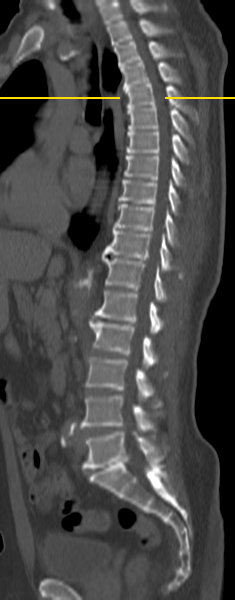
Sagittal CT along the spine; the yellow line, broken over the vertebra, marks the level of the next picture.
Level: T5.
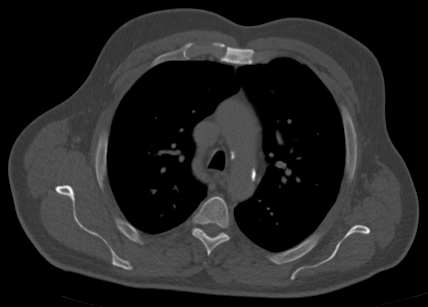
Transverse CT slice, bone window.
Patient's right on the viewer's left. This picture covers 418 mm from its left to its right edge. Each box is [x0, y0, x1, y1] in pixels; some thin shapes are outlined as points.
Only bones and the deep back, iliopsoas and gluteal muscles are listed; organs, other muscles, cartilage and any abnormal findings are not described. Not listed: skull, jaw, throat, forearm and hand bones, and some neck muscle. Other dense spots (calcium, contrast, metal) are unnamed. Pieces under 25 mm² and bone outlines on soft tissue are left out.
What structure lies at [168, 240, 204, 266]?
Right deep back muscles.
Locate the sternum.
At [219, 46, 255, 64].
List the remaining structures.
Left 4th rib: [342, 106, 355, 181]
Left scapula: outline 358,224 366,226 369,232 350,234 341,242 330,259 308,269 302,268 291,278 297,269 309,264 315,265 329,257 350,228
Right 3rd rib: [150, 48, 186, 67]
T5 vertebra: [195, 196, 227, 227] and outline 195,228 210,237 223,233 229,239 219,242 208,253 202,240 193,235
Right 5th rib: [116, 219, 143, 244]
Right scapula: outline 60,185 69,185 72,188 75,214 80,223 102,237 119,257 127,260 130,269 112,263 111,252 104,241 77,223 71,199 55,189
Left deep back muscles: [214, 245, 247, 271]
Right 4th rib: [96, 133, 106, 190]
Left 5th rib: outline 313,236 318,236 314,246 297,258 284,262 275,262 268,258 292,250